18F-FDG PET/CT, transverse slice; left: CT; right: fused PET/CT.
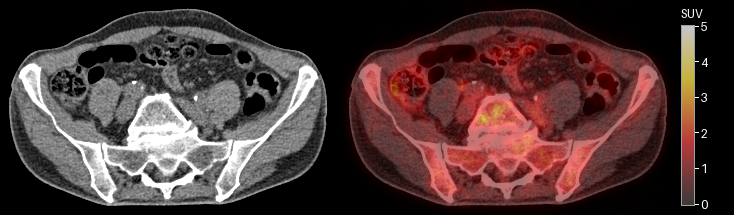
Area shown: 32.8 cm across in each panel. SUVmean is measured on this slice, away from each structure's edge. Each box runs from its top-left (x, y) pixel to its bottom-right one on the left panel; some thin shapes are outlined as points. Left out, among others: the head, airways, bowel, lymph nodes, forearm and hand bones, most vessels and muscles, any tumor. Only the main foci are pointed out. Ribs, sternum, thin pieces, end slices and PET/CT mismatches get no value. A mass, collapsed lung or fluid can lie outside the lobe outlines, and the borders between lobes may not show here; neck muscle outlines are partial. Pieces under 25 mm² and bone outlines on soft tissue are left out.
The slice passes through the pelvis.
Left iliac artery at (195, 93) to (203, 104). The right iliac artery is at (122, 82) to (143, 96). The left iliac vein is at (179, 99) to (211, 126), mean SUV 1.8. Right iliac vein (116, 99) to (134, 121): mean SUV 1.2. The left paraspinal muscles are at (175, 180) to (211, 198), mean SUV 1.0. Right paraspinal muscles (121, 182) to (157, 198): mean SUV 0.8. Left gluteus maximus at (245, 167) to (274, 184). Right gluteus maximus: (56, 165) to (86, 187). The left gluteus medius is at outline (312, 96) (317, 97) (318, 106) (306, 139) (297, 149) (267, 164) (254, 175) (245, 176) (245, 168) (262, 145) (281, 130), mean SUV 0.6. The right gluteus medius is at outline (19, 97) (24, 97) (44, 117) (52, 132) (77, 153) (89, 174) (87, 178) (76, 175) (45, 155) (31, 141) (22, 121), mean SUV 0.6. Left psoas muscle, (202, 82) to (240, 121), mean SUV 0.6. Left iliacus muscle, outline (292, 82) (291, 101) (275, 121) (251, 136) (242, 138) (233, 133) (241, 123) (274, 107), mean SUV 0.7. Right psoas muscle, (88, 80) to (120, 119), mean SUV 0.7. Right iliacus muscle outline (45, 93) (49, 93) (73, 119) (94, 123) (100, 135) (94, 139) (84, 138) (62, 126) (48, 107): mean SUV 0.9. The left iliac bone is at outline (302, 65) (308, 65) (317, 74) (308, 93) (252, 151) (238, 174) (238, 186) (218, 201) (216, 182) (232, 155) (233, 142) (257, 139) (275, 124) (292, 101), mean SUV 1.7. The right iliac bone is at outline (31, 62) (40, 67) (41, 96) (55, 121) (76, 139) (100, 143) (101, 158) (115, 185) (111, 203) (92, 186) (92, 174) (79, 148) (56, 129) (51, 117) (28, 95) (19, 74), mean SUV 1.6. The sacrum is at (103, 130) to (231, 197), mean SUV 1.7. Vertebra, (127, 96) to (189, 137), mean SUV 2.1.